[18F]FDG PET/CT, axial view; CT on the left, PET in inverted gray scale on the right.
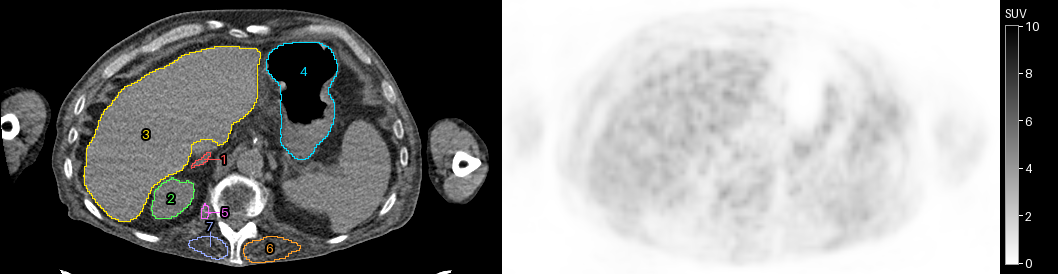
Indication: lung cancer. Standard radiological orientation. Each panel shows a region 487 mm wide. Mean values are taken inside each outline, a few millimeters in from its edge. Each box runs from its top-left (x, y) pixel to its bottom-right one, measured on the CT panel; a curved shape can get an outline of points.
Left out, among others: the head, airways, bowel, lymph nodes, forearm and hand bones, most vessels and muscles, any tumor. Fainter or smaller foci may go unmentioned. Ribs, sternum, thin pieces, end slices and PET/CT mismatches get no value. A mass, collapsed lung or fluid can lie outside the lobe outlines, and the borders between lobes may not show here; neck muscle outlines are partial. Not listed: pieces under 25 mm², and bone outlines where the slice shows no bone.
Abdominal level.
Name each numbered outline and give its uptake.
1: right adrenal
2: right kidney, mean SUV 1.6
3: liver, mean SUV 2.1
4: stomach with its contents, mean SUV 0.6
5: right psoas muscle
6: left paraspinal muscles, mean SUV 0.7
7: right paraspinal muscles, mean SUV 0.7
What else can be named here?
Left adrenal: (281, 159) to (288, 176)
Spleen: (283, 120) to (390, 233); mean SUV 1.7
Aorta: (237, 149) to (262, 174); mean SUV 1.4
IVC: (192, 140) to (216, 153)
Left humerus: (453, 152) to (480, 176); mean SUV 0.7
Right humerus: (1, 114) to (18, 139); mean SUV 0.5
Sternum: (233, 30) to (240, 35)
Vertebrae (parts of two levels): (212, 175) to (267, 218) and (218, 222) to (251, 262) and (248, 223) to (256, 236); mean SUV 1.8
Right ribs: (75, 97) to (83, 113) and (69, 128) to (76, 142) and (64, 159) to (71, 178) and (86, 200) to (100, 218) and (137, 234) to (159, 241)
Left ribs: (385, 86) to (394, 102) and (394, 120) to (402, 138) and (401, 148) to (407, 165) and (380, 196) to (394, 215) and (328, 236) to (345, 242)